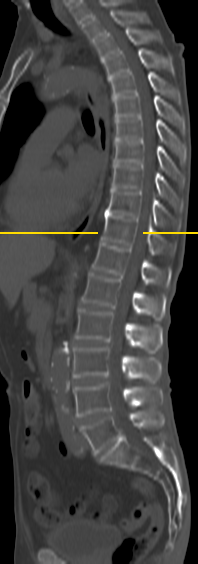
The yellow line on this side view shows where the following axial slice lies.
The slice is at T11.
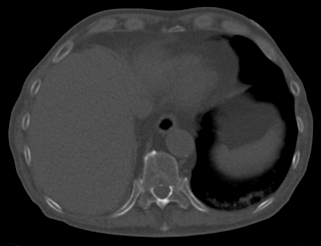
Transverse CT slice, bone window.
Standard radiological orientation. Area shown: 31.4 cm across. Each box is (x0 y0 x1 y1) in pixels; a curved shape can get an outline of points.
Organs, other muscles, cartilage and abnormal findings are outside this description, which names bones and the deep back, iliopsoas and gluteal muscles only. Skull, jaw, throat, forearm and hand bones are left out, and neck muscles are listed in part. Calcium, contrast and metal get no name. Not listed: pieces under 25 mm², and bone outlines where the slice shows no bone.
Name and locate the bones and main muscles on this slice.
| Structure | Location |
|---|---|
| T11 | (139 150 188 208) |
| left rib 7 | (291 81 298 94) |
| left rib 8 | (297 116 302 131) |
| left rib 9 | (293 150 299 168) |
| left rib 10 | (254 198 273 211) |
| left rib 11 | (181 179 208 211) |
| right rib 6 | (54 46 68 60) |
| right rib 7 | (31 79 41 92) |
| right rib 8 | (22 113 28 128) |
| right rib 9 | (25 146 30 163) |
| right rib 10 | (45 196 61 211) |
| right rib 11 | (111 183 140 217) |
| left paraspinal muscles | (168 207 215 225) |
| right paraspinal muscles | (117 209 159 226) |